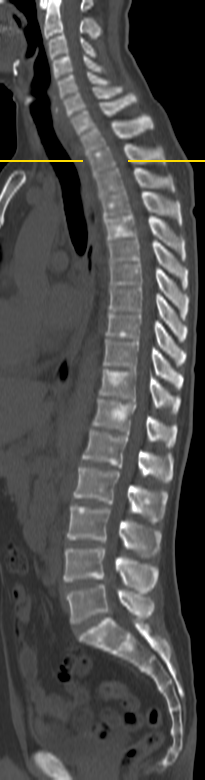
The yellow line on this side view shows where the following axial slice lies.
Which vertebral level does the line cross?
Level: T2.
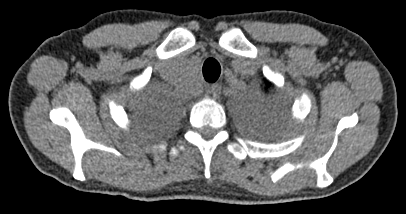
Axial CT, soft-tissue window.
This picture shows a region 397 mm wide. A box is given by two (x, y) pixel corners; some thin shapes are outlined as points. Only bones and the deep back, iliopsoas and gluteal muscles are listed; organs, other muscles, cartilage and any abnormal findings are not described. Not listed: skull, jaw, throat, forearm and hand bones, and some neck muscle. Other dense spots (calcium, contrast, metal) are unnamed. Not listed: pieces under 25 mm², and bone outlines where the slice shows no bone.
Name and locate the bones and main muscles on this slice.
Labeled structures:
- T2 vertebra: (190, 100)-(225, 127) and outline (185, 134) (196, 134) (205, 142) (216, 136) (227, 136) (210, 154) (207, 178) (202, 154) (195, 144) (185, 138)
- Part of T3: (228, 143)-(245, 158) and (217, 133)-(227, 136)
- Left 1st rib: (264, 68)-(283, 85)
- Left 2nd rib: (293, 95)-(309, 119)
- Left 3rd rib: (238, 138)-(301, 156)
- Right 1st rib: (130, 68)-(151, 88)
- Right 2nd rib: (110, 103)-(127, 127)
- Left clavicle: (220, 29)-(258, 57)
- Right clavicle: (154, 28)-(193, 59)
- Left scapula: outline (352, 114) (357, 117) (356, 123) (341, 131) (326, 163) (326, 170) (332, 178) (327, 185) (319, 186) (315, 171) (304, 165) (273, 179) (273, 173) (285, 160) (297, 164) (323, 155) (331, 146) (339, 120)
- Right scapula: outline (57, 106) (68, 107) (92, 140) (114, 151) (86, 150) (81, 157) (83, 179) (73, 174) (69, 131) (50, 118) (50, 111)
- Left deep back muscles: (213, 148)-(240, 176)
- Right deep back muscles: (169, 145)-(201, 174)